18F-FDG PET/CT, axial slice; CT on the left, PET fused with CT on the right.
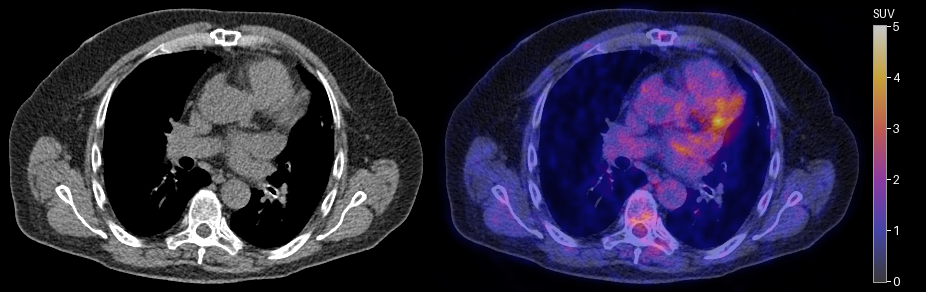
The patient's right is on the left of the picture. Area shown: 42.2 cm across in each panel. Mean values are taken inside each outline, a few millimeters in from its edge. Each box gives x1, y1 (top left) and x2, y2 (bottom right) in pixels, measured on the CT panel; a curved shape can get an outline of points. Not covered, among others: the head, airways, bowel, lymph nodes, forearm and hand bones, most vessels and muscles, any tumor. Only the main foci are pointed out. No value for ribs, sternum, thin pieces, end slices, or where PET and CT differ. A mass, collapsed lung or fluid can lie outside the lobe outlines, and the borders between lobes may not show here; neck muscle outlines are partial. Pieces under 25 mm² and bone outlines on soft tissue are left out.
The slice passes through the chest.
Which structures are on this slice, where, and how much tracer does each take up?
On this slice:
Left lower lobe: x1=231 y1=167 x2=329 y2=248; SUVmean about 0.7
Right lower lobe: x1=105 y1=155 x2=209 y2=236; SUVmean about 0.7
Right middle lobe: x1=122 y1=126 x2=170 y2=159
Left upper lobe: x1=268 y1=67 x2=332 y2=185; SUVmean about 0.7
Right upper lobe: x1=103 y1=52 x2=215 y2=157 and x1=153 y1=157 x2=163 y2=160; SUVmean about 0.5
Myocardium: x1=265 y1=95 x2=301 y2=126; peak SUV 4.4 in this picture
Left atrium: x1=225 y1=135 x2=261 y2=165
Right atrium: x1=204 y1=81 x2=213 y2=91
Right ventricle: x1=233 y1=60 x2=292 y2=108; SUVmean about 1.6
Aorta: x1=199 y1=87 x2=249 y2=123 and x1=220 y1=180 x2=250 y2=209; SUVmean about 1.5
Pulmonary artery: x1=171 y1=140 x2=215 y2=157; SUVmean about 1.6
Left deep back muscles: x1=205 y1=247 x2=243 y2=266; SUVmean about 1.4
Right deep back muscles: x1=157 y1=244 x2=196 y2=260; SUVmean about 1.0
Left scapula: outline 359,191 364,193 365,198 346,211 341,223 333,231 318,239 319,235 325,234 339,222 343,211 353,196
Right scapula: outline 61,185 68,188 73,204 81,217 92,228 103,232 105,237 85,225 72,206 58,195 56,189
Sternum: x1=210 y1=29 x2=240 y2=45
Vertebrae (parts of two levels): outline 202,190 215,195 218,200 218,231 235,246 236,253 231,254 215,243 182,242 175,248 168,246 171,237 190,225 191,203 and x1=199 y1=247 x2=204 y2=262; SUVmean about 1.8
Right ribs: x1=147 y1=52 x2=153 y2=57 and x1=97 y1=84 x2=113 y2=128 and x1=91 y1=144 x2=99 y2=171 and x1=93 y1=181 x2=104 y2=208 and x1=111 y1=224 x2=141 y2=246
Left ribs: x1=317 y1=72 x2=340 y2=126 and x1=333 y1=152 x2=343 y2=179 and x1=322 y1=190 x2=335 y2=216 and x1=221 y1=220 x2=241 y2=249 and outline 302,235 309,236 292,253 276,259 268,257 271,250 286,246